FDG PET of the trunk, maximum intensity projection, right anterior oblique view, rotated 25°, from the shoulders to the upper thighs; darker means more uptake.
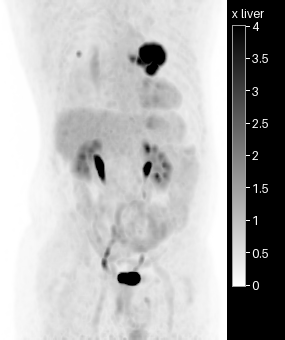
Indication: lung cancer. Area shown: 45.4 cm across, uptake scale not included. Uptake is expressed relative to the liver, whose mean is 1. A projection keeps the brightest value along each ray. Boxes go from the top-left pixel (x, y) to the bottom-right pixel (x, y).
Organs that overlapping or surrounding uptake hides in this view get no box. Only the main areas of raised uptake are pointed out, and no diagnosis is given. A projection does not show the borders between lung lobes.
Heart (107, 67) to (184, 114): up to 1.7 x liver. Liver (52, 107) to (167, 175): around 1.1 on the scale as projected. Left kidney (133, 134) to (174, 190): peak above the display maximum of 4 x liver. The right kidney is at (67, 129) to (107, 180), peak above the display maximum of 4 x liver. The bladder is at (113, 269) to (142, 288), peak above the display maximum of 4 x liver.
Increased uptake in the left lung field, in or next to the lower lobe of the left lung covers (135, 43) to (166, 77) (peak above the display maximum of 4 x liver). A focus of increased uptake lies over the pulmonary artery, at (127, 54) to (136, 65); up to 3.0 x liver.
Further increased uptake at (101, 259) to (107, 268) and (103, 249) to (110, 258) (brightest of these: up to 3.2 x liver) lies outside the named organs, though on this projection it may overlap them.